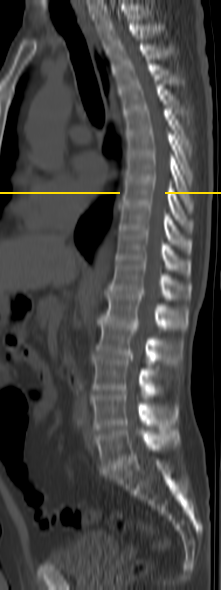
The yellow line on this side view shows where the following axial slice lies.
Level: T9.
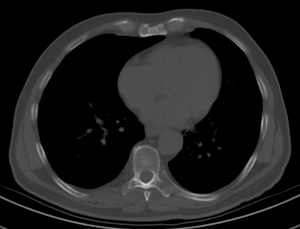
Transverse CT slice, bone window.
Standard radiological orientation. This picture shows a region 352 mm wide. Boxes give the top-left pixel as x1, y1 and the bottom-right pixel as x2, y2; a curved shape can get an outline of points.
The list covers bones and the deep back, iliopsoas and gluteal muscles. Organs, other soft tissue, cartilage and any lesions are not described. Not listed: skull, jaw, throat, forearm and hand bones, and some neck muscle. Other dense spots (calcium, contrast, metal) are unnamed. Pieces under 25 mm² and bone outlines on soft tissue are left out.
Part of T8 at x1=144 y1=191 x2=149 y2=199. The T9 vertebra is at x1=121 y1=145 x2=170 y2=196. Left 5th rib: x1=229 y1=36 x2=247 y2=52. Left 6th rib: x1=257 y1=77 x2=266 y2=98. Left 7th rib at x1=260 y1=115 x2=267 y2=139. Left 8th rib at x1=238 y1=155 x2=256 y2=182. Left 9th rib: outline 162,171 180,189 193,194 214,195 216,197 210,200 197,200 179,195 168,185 161,175. Right 5th rib: x1=66 y1=38 x2=82 y2=51. Right 6th rib: x1=40 y1=72 x2=51 y2=89. Right 7th rib: x1=32 y1=104 x2=37 y2=122. The right 8th rib is at x1=37 y1=144 x2=46 y2=165. Right 9th rib: x1=55 y1=179 x2=87 y2=197. Sternum: x1=141 y1=24 x2=165 y2=36. Left deep back muscles at x1=151 y1=192 x2=186 y2=209. Right deep back muscles: x1=102 y1=190 x2=143 y2=208.